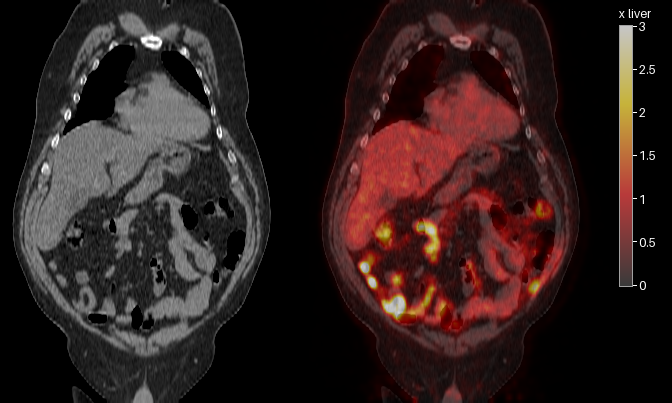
FDG PET/CT, coronal reformat; CT on the left, PET fused with CT on the right.
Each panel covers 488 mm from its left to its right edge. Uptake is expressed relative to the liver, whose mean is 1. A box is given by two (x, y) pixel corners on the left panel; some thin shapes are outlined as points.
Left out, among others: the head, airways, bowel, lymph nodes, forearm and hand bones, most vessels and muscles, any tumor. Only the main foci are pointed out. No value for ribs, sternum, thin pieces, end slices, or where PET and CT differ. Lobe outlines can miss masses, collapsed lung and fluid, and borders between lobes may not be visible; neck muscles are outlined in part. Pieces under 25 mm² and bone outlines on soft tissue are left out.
The plane lies in the front part of the trunk.
Gallbladder (67, 191)-(88, 208): mean uptake 0.6 times the liver's. Liver outline (87, 122) (97, 122) (102, 128) (114, 128) (115, 131) (127, 134) (128, 137) (162, 137) (163, 141) (171, 141) (171, 143) (165, 143) (157, 152) (151, 152) (150, 155) (147, 155) (136, 177) (132, 177) (127, 183) (122, 183) (112, 196) (108, 196) (107, 190) (105, 193) (101, 193) (100, 196) (88, 196) (86, 190) (76, 190) (67, 200) (66, 205) (68, 209) (77, 209) (77, 211) (68, 219) (64, 230) (61, 231) (61, 240) (58, 241) (53, 249) (47, 249) (44, 252) (43, 249) (39, 249) (36, 243) (35, 231) (41, 206) (44, 200) (47, 199) (48, 191) (51, 190) (54, 153) (61, 137) (64, 137) (72, 128) (80, 128) (81, 125) (86, 125): here 1.0 times the whole liver's mean. Right lower lobe at (65, 122)-(74, 130). Right middle lobe, (69, 81)-(124, 124), mean uptake 0.2 times the liver's. Left upper lobe, outline (163, 53) (179, 53) (180, 56) (184, 56) (190, 62) (195, 74) (198, 75) (198, 80) (201, 81) (207, 105) (198, 96) (195, 96) (191, 90) (188, 90) (188, 87) (184, 86) (180, 80) (177, 80) (175, 75) (166, 68) (162, 58), mean uptake 0.2 times the liver's. The right upper lobe is at (87, 47)-(133, 86), mean uptake 0.2 times the liver's. Stomach, (125, 144)-(190, 205), mean uptake 0.4 times the liver's. Myocardium (169, 100)-(209, 140): mean uptake 0.8 times the liver's. Right atrium (114, 91)-(132, 124): mean uptake 0.6 times the liver's. Left ventricle at (195, 122)-(198, 127). Right ventricle (128, 78)-(193, 143): mean uptake 0.7 times the liver's. Portal and splenic vein at (109, 156)-(112, 161). The sternum is at (142, 34)-(161, 49). Right ribs at (110, 44)-(115, 49) and (93, 59)-(98, 68) and (81, 75)-(86, 83) and (74, 94)-(79, 102) and (65, 109)-(70, 121) and (51, 134)-(58, 146) and (42, 162)-(47, 171). Left ribs: (183, 47)-(188, 58) and (196, 69)-(201, 77) and (204, 87)-(208, 93) and (211, 106)-(215, 115) and (217, 128)-(221, 136) and (229, 153)-(234, 158).
Further areas of uptake in the abdomen or pelvis: (74, 297)-(96, 318), (109, 222)-(128, 252), (51, 262)-(60, 271), (59, 278)-(66, 286), (221, 281)-(228, 290) and (70, 231)-(80, 240); highest among them: peak above 3 times the liver's mean, the top of the scale.